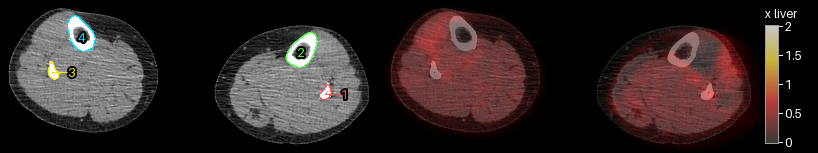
18F-FDG PET/CT, axial slice; CT on the left, PET fused with CT on the right.
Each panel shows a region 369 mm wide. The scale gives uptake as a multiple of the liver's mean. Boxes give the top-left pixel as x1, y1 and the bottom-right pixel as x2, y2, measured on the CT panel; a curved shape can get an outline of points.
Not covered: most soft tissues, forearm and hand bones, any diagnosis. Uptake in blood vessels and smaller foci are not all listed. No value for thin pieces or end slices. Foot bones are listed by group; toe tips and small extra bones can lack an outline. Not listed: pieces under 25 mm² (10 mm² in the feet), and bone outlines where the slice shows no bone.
Lower legs.
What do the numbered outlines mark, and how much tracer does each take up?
1: left fibula
2: left tibia, about 0.2 x liver
3: right fibula
4: right tibia, about 0.1 x liver